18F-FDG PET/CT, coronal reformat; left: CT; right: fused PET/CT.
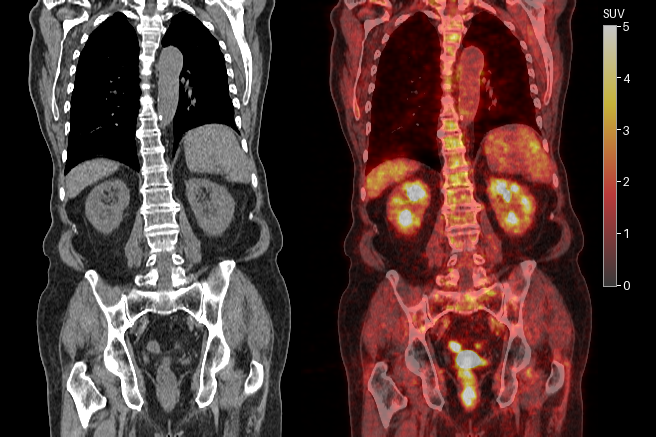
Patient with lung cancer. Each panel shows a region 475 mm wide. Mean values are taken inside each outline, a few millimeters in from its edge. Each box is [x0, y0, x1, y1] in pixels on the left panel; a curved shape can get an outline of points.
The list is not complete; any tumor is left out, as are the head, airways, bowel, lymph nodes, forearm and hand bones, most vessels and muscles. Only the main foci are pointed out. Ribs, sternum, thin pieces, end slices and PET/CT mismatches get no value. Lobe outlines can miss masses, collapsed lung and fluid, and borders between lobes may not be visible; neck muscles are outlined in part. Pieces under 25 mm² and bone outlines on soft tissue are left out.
The plane lies in the back part of the trunk.
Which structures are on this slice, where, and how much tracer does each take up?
Outlined structures:
Left kidney: [185, 178, 233, 235]; SUVmean about 3.2
Right kidney: [85, 178, 129, 233]; SUVmean about 4.0
Liver: [65, 159, 118, 198]; SUVmean about 2.6
Left lower lobe: [173, 64, 238, 153]; SUVmean about 0.7
Right lower lobe: [65, 71, 139, 172]; SUVmean about 0.6
Left upper lobe: [162, 13, 224, 67]; SUVmean about 0.6
Right upper lobe: [77, 13, 137, 74]; SUVmean about 0.5
Spleen: [184, 124, 249, 181]; SUVmean about 2.1
Aorta: [157, 47, 181, 127]; SUVmean about 1.7
Left gluteus medius: [226, 270, 269, 357]; SUVmean about 1.1
Right gluteus medius: [62, 279, 96, 367]; SUVmean about 1.1
Left gluteus minimus: [226, 332, 233, 342]
Right gluteus minimus: [99, 319, 106, 350]
Left psoas: [178, 208, 200, 262]; SUVmean about 1.4
Right psoas: [126, 214, 141, 263]; SUVmean about 1.4
Right iliacus: [97, 285, 119, 303]
Left ilium, acetabulum and ischium: [195, 261, 234, 408]; SUVmean about 1.0
Right ilium, acetabulum and ischium: outline 87,270 94,270 96,290 104,304 115,306 119,303 121,296 123,298 123,312 126,320 130,323 123,330 123,342 134,369 137,391 142,399 139,410 130,408 126,404 121,393 121,379 113,374 104,363 103,354 107,346 107,319 91,292 91,285 88,279 84,277; SUVmean about 1.0
Sacrum: [124, 283, 202, 323]; SUVmean about 1.9
Right clavicle: [68, 0, 88, 7]
Left femur: [245, 360, 262, 393]; SUVmean about 0.6
Right femur: [66, 362, 105, 428]; SUVmean about 0.6
Left humerus: [229, 0, 244, 3]
Left scapula: outline 205,0 228,0 231,4 242,4 242,38 248,47 251,64 250,89 247,102 243,102 246,89 243,58 231,23 223,8 217,3 208,5; SUVmean about 1.2
Right scapula: outline 84,11 86,11 86,14 87,15 87,18 86,20 83,20 82,22 78,22 76,23 75,25 73,25 72,27 70,28 70,29 68,29 67,30 67,33 65,34 64,36 64,38 62,39 62,42 61,43 61,53 59,56 59,70 58,71 58,76 56,77 56,80 54,83 54,87 53,88 53,97 54,98 54,102 56,105 56,108 57,109 57,112 58,113 58,115 56,119 55,119 54,117 54,114 52,112 52,107 51,106 51,101 52,100 52,88 53,87 53,84 54,83 54,81 55,80 56,69 57,68 57,64 58,63 59,56 60,55 60,45 61,44 61,41 63,38 63,21 64,19 74,19 75,17 81,17 and [44, 0, 63, 8]; SUVmean about 1.0
Vertebrae (parts of 16 levels): [126, 0, 143, 10] and [157, 0, 167, 10] and [138, 11, 162, 31] and [141, 32, 159, 46] and [140, 45, 156, 59] and [140, 58, 153, 72] and [140, 98, 149, 100] and [140, 101, 155, 115] and [137, 116, 157, 132] and [137, 133, 162, 153] and [141, 150, 165, 168] and [142, 169, 169, 188] and [140, 188, 178, 209] and [141, 208, 179, 230] and [145, 231, 178, 252] and [173, 253, 183, 263] and [146, 255, 155, 265] and [171, 266, 193, 282] and [135, 270, 156, 284]; SUVmean about 2.6
Right ribs: [124, 11, 136, 18] and [93, 15, 106, 25] and [137, 26, 138, 31] and [81, 34, 86, 42] and [73, 51, 78, 59] and [70, 66, 73, 76] and [67, 84, 72, 93] and [65, 101, 69, 112] and [65, 124, 69, 134] and [62, 150, 65, 162] and [60, 188, 62, 200] and [72, 225, 75, 232]
Left ribs: [173, 0, 194, 14] and [163, 13, 170, 20] and [203, 23, 212, 29] and [220, 41, 225, 50] and [225, 54, 230, 63] and [227, 69, 233, 78] and [229, 84, 235, 93] and [232, 99, 238, 108] and [235, 116, 240, 128] and [242, 141, 247, 153] and [252, 174, 256, 187] and [249, 212, 251, 218]
Increased uptake in or close to the left kidney lies at [195, 180, 208, 202], [206, 212, 215, 222] and [210, 186, 216, 190]; highest among them: peak over SUV 5, where the scale ends. Increased uptake in or close to the right kidney lies at [98, 210, 110, 224] and [105, 186, 123, 200]; highest among them: peak over SUV 5, where the scale ends.
There is increased uptake outside the named organs at [162, 386, 173, 404] (peak over SUV 5, where the scale ends). Uptake is also increased at [155, 351, 180, 368], [149, 343, 158, 352] and [163, 371, 169, 376] (highest among them: peak over SUV 5, where the scale ends).